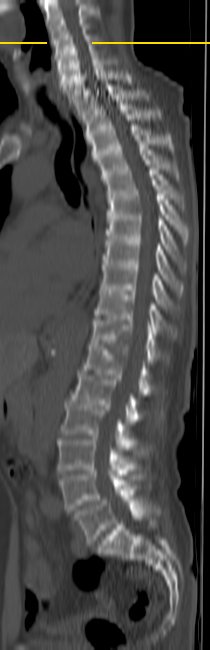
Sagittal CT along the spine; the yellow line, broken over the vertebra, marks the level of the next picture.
Level: C4.
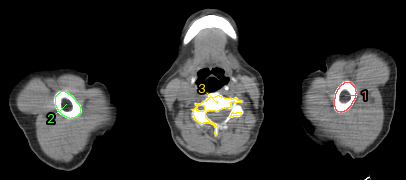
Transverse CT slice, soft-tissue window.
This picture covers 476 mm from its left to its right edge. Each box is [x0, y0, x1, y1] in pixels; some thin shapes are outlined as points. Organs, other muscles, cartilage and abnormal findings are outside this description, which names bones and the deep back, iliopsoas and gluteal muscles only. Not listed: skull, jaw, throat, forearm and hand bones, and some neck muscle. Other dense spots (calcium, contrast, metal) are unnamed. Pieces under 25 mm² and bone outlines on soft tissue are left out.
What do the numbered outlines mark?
1: left humerus
2: right humerus
3: C4
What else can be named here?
Part of C3: [209, 93, 216, 96]
Part of C5: [233, 106, 241, 112]